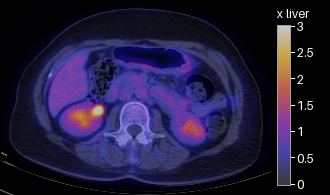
FDG PET/CT, transverse slice; fused image.
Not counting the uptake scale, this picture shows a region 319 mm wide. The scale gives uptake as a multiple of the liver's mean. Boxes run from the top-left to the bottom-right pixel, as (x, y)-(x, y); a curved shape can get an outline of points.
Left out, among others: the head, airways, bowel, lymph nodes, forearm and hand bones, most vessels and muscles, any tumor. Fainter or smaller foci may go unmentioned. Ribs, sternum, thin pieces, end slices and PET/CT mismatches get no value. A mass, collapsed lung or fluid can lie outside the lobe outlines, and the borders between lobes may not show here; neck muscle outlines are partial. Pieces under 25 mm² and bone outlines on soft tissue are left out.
Abdomen.
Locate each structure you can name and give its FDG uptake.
On this slice:
Left kidney: (171, 112)-(204, 144); mean uptake 1.2 times the liver's
Right kidney: (59, 103)-(102, 135); mean uptake 1.5 times the liver's
Liver: (48, 50)-(88, 115); here 0.9 times the whole liver's mean
Pancreas: (119, 72)-(138, 85)
Stomach: (113, 45)-(190, 74); mean uptake 0.5 times the liver's
Aorta: (134, 86)-(147, 98)
Inferior vena cava: (119, 89)-(131, 98)
Left deep back muscles: (139, 139)-(183, 168); mean uptake 0.3 times the liver's
Right deep back muscles: (78, 140)-(128, 165); mean uptake 0.4 times the liver's
Left psoas: (153, 111)-(162, 130)
Right psoas: (107, 109)-(116, 129)
Vertebra: (105, 102)-(163, 143); mean uptake 0.8 times the liver's
Increased uptake in or close to the right kidney lies at (75, 112)-(85, 123) and (91, 105)-(103, 115); brightest of these: peak over 3 x liver, where the scale ends.